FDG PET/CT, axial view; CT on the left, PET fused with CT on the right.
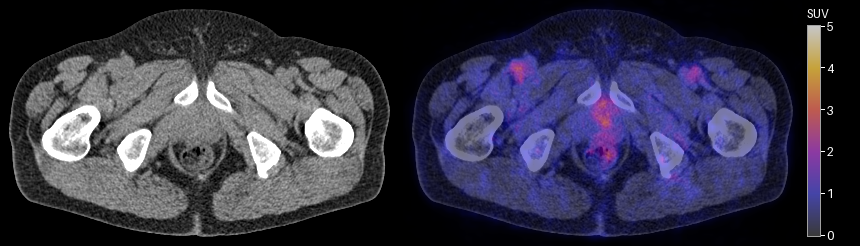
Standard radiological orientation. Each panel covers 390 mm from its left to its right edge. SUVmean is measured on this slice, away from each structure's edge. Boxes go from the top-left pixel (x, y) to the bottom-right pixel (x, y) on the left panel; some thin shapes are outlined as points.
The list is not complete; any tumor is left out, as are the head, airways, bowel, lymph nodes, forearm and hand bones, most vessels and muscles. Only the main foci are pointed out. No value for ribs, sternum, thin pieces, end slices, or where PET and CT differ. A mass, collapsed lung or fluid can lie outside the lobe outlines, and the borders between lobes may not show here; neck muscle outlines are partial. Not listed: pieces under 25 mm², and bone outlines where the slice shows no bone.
Pelvis.
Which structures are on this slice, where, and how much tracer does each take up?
The right femoral artery is at (108, 60) to (116, 68). Left gluteus maximus, (217, 160) to (358, 219), SUVmean 0.6. The right gluteus maximus is at (43, 160) to (182, 217), SUVmean 0.6. Left iliopsoas (300, 93) to (318, 112): SUVmean 0.8. The right iliopsoas is at (80, 73) to (107, 102), SUVmean 0.9. Left ischium (246, 132) to (279, 177): SUVmean 0.8. Left pubic bone, (206, 81) to (233, 116), SUVmean 0.9. Right ischium, (117, 129) to (150, 171), SUVmean 0.9. The right pubic bone is at (174, 81) to (198, 105), SUVmean 0.8. The left femur is at (305, 108) to (353, 157), SUVmean 0.5. The right femur is at (43, 105) to (100, 161), SUVmean 0.4.